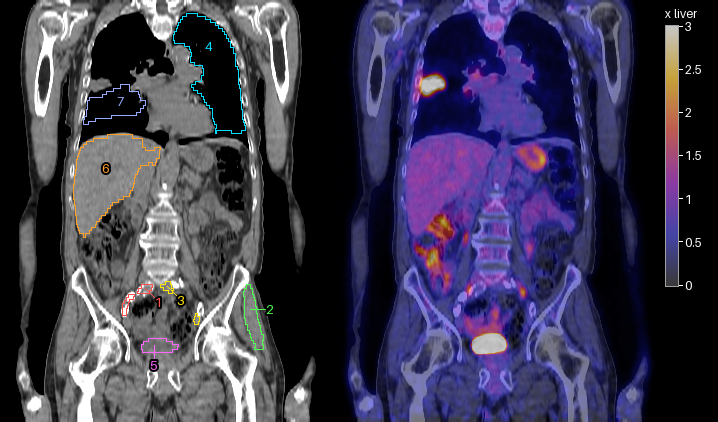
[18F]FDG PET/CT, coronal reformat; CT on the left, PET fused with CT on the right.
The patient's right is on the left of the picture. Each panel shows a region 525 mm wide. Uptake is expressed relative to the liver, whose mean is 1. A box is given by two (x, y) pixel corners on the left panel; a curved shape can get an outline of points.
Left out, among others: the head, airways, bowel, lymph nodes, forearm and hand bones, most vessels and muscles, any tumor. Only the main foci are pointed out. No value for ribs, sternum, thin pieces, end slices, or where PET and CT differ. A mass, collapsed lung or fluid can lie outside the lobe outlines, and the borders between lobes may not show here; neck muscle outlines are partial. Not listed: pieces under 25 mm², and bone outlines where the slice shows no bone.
The plane lies in the middle of the trunk.
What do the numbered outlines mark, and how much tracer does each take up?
1: right iliac artery
2: left gluteus medius, mean uptake 0.3 times the liver's
3: left iliac or femoral vein
4: left upper lobe, mean uptake 0.3 times the liver's
5: urinary bladder, peak above 3 times the liver's mean, the top of the scale
6: liver, mean uptake on this slice 1.1 times the whole liver's mean
7: right middle lobe, mean uptake 0.4 times the liver's
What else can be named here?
Left lower lobe: outline (214, 131) (215, 134) (217, 131) (230, 131) (231, 134) (241, 134) (242, 131) (246, 131) (246, 143) (248, 146) (243, 140) (239, 140) (238, 137) (208, 137) (208, 134) (213, 134) and (179, 141)-(186, 143)
Right lower lobe: (80, 106)-(146, 143) and (149, 131)-(167, 146); mean uptake 0.4 times the liver's
Right upper lobe: (91, 13)-(164, 87); mean uptake 0.3 times the liver's
Pancreas: (186, 172)-(201, 190); mean uptake 0.6 times the liver's
Spleen: (227, 141)-(235, 146)
Stomach: (180, 144)-(213, 171); mean uptake 1.6 times the liver's; within 1 cm of its outline or inside it: peak uptake 2.5 times the liver's mean
Myocardium: (179, 103)-(213, 137)
Left atrium: (153, 84)-(190, 127); mean uptake 0.7 times the liver's
Right atrium: (150, 113)-(161, 127)
Left ventricle: (180, 106)-(203, 130); mean uptake 0.7 times the liver's
Aorta: (160, 156)-(178, 187) and (174, 47)-(189, 58); mean uptake 0.8 times the liver's
Left iliac artery: (171, 278)-(182, 287) and (197, 303)-(203, 315)
Right common iliac vein: (138, 272)-(148, 283)
Right iliac vein: (124, 316)-(130, 327)
Inferior vena cava: (134, 163)-(153, 224) and (143, 138)-(155, 149) and (147, 122)-(155, 133); mean uptake 0.9 times the liver's
Portal and splenic vein: (184, 172)-(186, 177)
Pulmonary artery: (137, 78)-(162, 87) and (177, 63)-(193, 77); mean uptake 0.7 times the liver's
Right gluteus medius: (56, 294)-(76, 362); mean uptake 0.4 times the liver's
Left gluteus minimus: (231, 294)-(249, 346); mean uptake 0.3 times the liver's
Right gluteus minimus: (72, 297)-(91, 352); mean uptake 0.4 times the liver's
Left psoas: (183, 244)-(197, 287)
Left iliopsoas: outline (228, 278) (231, 278) (229, 293) (222, 302) (219, 302) (218, 305) (211, 309) (211, 312) (206, 312) (207, 300) (212, 300) (213, 297) (220, 293) (222, 288) (225, 287); mean uptake 0.3 times the liver's
Right psoas: (121, 241)-(139, 293); mean uptake 0.4 times the liver's
Right iliopsoas: outline (92, 291) (95, 291) (101, 300) (114, 300) (115, 297) (119, 297) (118, 321) (112, 315) (109, 315) (106, 309) (97, 302) and (94, 381)-(101, 396); mean uptake 0.4 times the liver's
Left ilium and acetabulum: outline (235, 266) (242, 266) (243, 269) (246, 269) (248, 280) (233, 300) (227, 319) (230, 333) (227, 333) (226, 337) (212, 337) (205, 346) (198, 346) (198, 358) (195, 358) (195, 338) (201, 322) (212, 312) (215, 306) (218, 306) (228, 296) (233, 283); mean uptake 0.5 times the liver's
Left pubic bone: (168, 369)-(180, 390); mean uptake 0.6 times the liver's
Right ilium and acetabulum: outline (80, 266) (84, 269) (89, 290) (96, 302) (125, 331) (129, 341) (129, 358) (127, 362) (124, 350) (119, 349) (113, 340) (102, 340) (101, 337) (95, 337) (95, 322) (92, 318) (92, 313) (89, 312) (89, 306) (80, 293) (72, 290) (72, 275) (75, 274); mean uptake 0.6 times the liver's
Right pubic bone: (146, 369)-(156, 387)
Right clavicle: (64, 0)-(69, 5)
Left femur: (203, 334)-(256, 421); mean uptake 0.2 times the liver's
Right femur: (70, 334)-(121, 421); mean uptake 0.2 times the liver's
Left humerus: (258, 3)-(290, 102); mean uptake 0.1 times the liver's
Right humerus: (34, 9)-(63, 115); mean uptake 0.2 times the liver's
Left scapula: (235, 3)-(260, 33); mean uptake 0.4 times the liver's
Right scapula: (61, 9)-(86, 40) and (56, 0)-(63, 2) and (45, 3)-(50, 5); mean uptake 0.3 times the liver's
Vertebrae (parts of 8 levels): (144, 0)-(155, 2) and (165, 0)-(178, 2) and outline (136, 0) (143, 0) (144, 3) (154, 3) (156, 15) (167, 16) (167, 18) (164, 18) (163, 21) (159, 21) (158, 18) (154, 18) (152, 12) (146, 12) (145, 8) (141, 8) and (168, 0)-(185, 12) and (152, 19)-(171, 37) and (159, 38)-(164, 40) and (151, 200)-(175, 215) and (146, 222)-(177, 237) and (143, 244)-(177, 262) and (148, 269)-(173, 283); mean uptake 0.9 times the liver's
Right ribs: (122, 0)-(138, 15) and (147, 19)-(151, 27) and (97, 25)-(105, 33) and (88, 44)-(93, 52) and (86, 59)-(91, 71) and (83, 78)-(88, 87) and (81, 94)-(86, 102) and (79, 109)-(83, 121) and (74, 138)-(79, 149) and (70, 166)-(73, 177) and (69, 197)-(72, 208)
Left ribs: (187, 0)-(197, 8) and (171, 16)-(177, 24) and (217, 22)-(227, 30) and (231, 41)-(238, 49) and (236, 59)-(243, 68) and (239, 78)-(245, 87) and (242, 97)-(246, 105) and (244, 113)-(249, 127) and (248, 138)-(252, 152) and (251, 166)-(255, 177) and (253, 200)-(256, 212)
Focal uptake in the right lung field, in or next to the right upper lobe, at (84, 72)-(113, 96): peak above 3 times the liver's mean, the top of the scale. Focal uptake in the chest, right of the midline, next to the pulmonary artery, at (141, 72)-(146, 77): peak uptake 1.5 times the liver's mean.
There is increased uptake outside the named organs at (95, 250)-(104, 265) and (86, 247)-(91, 252) (highest among them: peak uptake 2.9 times the liver's mean). Uptake is also increased at (105, 216)-(116, 227), (98, 225)-(101, 227) and (105, 231)-(108, 233) (highest among them: peak uptake 2.6 times the liver's mean).